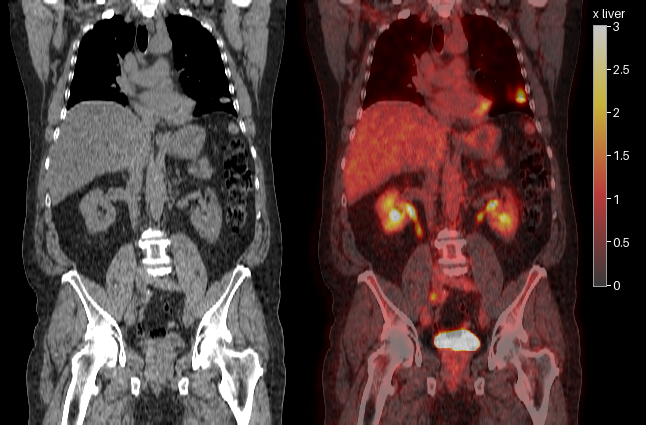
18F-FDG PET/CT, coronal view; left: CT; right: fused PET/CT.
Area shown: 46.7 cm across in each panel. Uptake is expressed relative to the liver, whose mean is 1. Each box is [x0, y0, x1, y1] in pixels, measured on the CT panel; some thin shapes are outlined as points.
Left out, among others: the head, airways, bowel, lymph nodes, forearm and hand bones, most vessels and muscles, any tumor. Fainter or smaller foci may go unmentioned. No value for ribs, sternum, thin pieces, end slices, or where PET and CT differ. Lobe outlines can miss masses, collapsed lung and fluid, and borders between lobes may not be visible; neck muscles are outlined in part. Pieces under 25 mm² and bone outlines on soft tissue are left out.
The plane lies in the middle of the trunk.
Anatomy and uptake:
Left adrenal: [173, 178, 182, 183]
Bladder: [139, 334, 183, 352]; peak above the display maximum of 3 x liver
Left kidney: [190, 191, 221, 240]; about 1.4 x liver
Right kidney: [79, 191, 115, 233]; about 1.6 x liver
Liver: [48, 103, 150, 205]; here 1.1 times the whole liver's mean
Lower lobe of the left lung: [194, 109, 212, 115] and [224, 109, 235, 115]
Lower lobe of the right lung: [115, 100, 127, 105] and [67, 103, 73, 108]
Middle lobe of the right lung: [69, 78, 125, 102]; about 0.3 x liver
Upper lobe of the left lung: [166, 16, 232, 108]; about 0.3 x liver outside the focus
Upper lobe of the right lung: [73, 16, 134, 80]; about 0.3 x liver
Pancreas: [194, 159, 212, 177]; about 0.4 x liver
Spleen: [229, 125, 237, 133]
Stomach with its contents: [165, 125, 205, 158]; about 0.8 x liver
Heart muscle: [167, 97, 194, 124]; up to 2.0 x liver
Left atrium: [141, 84, 177, 118]; about 0.8 x liver
Right atrium: [134, 103, 152, 118]; about 0.7 x liver
Left ventricle: [169, 100, 182, 118]
Aorta: [149, 169, 166, 221] and [149, 34, 171, 52]; about 0.8 x liver
Left iliac artery: [169, 281, 179, 290] and [185, 306, 188, 311]
Right iliac artery: [128, 297, 136, 308] and [142, 294, 148, 302]
Left iliac vein: [148, 278, 168, 290] and [183, 312, 193, 324]
Right iliac vein: [135, 269, 146, 293] and [125, 309, 134, 324]; about 0.8 x liver
IVC: [128, 156, 144, 230] and [142, 119, 155, 133]; about 0.9 x liver
Portal or splenic vein: [188, 166, 194, 174]
Pulmonary artery: [133, 62, 167, 86]; about 0.8 x liver
Left gluteus medius: [240, 278, 264, 349]; about 0.3 x liver
Right gluteus medius: [48, 291, 72, 349]; about 0.3 x liver
Left gluteus minimus: [227, 294, 244, 346]; about 0.4 x liver
Right gluteus minimus: [70, 287, 86, 343]; about 0.4 x liver
Left iliopsoas muscle: [174, 234, 232, 315]; about 0.3 x liver
Right iliopsoas muscle: [81, 247, 135, 318]; about 0.3 x liver
Left iliac bone and acetabulum: outline 242,266 243,269 248,269 250,274 249,277 244,277 237,284 226,309 225,324 226,330 230,334 230,340 225,340 224,343 222,340 212,340 211,343 206,343 202,347 202,352 209,359 209,365 206,368 202,368 201,365 199,368 193,368 192,356 200,322 204,318 205,312 208,312 227,290 235,269 241,269; about 0.5 x liver
Left ischiopubic ramus and ischium: [178, 378, 188, 393]
Right iliac bone and acetabulum: outline 67,272 77,272 80,283 83,284 86,293 101,309 107,312 107,315 113,319 119,328 124,350 124,365 120,365 120,350 115,349 114,344 110,343 109,340 87,340 87,325 89,324 87,312 73,284 69,280 64,280 62,283 62,275 66,275; about 0.5 x liver
Right ischiopubic ramus and ischium: [131, 378, 139, 396]
Right clavicle: [98, 0, 104, 2]
Left femur: [200, 334, 262, 424]; about 0.3 x liver
Right femur: [62, 334, 116, 424]; about 0.3 x liver
Left humerus: [232, 0, 250, 5]
Right humerus: [44, 0, 56, 2]
Vertebrae (parts of five levels): [132, 0, 163, 11] and [144, 12, 152, 15] and [143, 231, 160, 236] and [142, 241, 168, 261] and [147, 269, 162, 271]; about 0.5 x liver
Right ribs: [102, 9, 112, 18] and [84, 25, 91, 33] and [73, 41, 78, 49] and [71, 56, 75, 65] and [69, 72, 72, 80] and [65, 91, 69, 99] and [61, 109, 65, 118] and [54, 128, 58, 140] and [45, 156, 48, 168] and [45, 194, 50, 205]
Left ribs: [180, 9, 190, 15] and [202, 25, 211, 30] and [217, 41, 222, 46] and [222, 53, 226, 61] and [225, 69, 229, 77] and [229, 84, 233, 93] and [233, 100, 237, 111] and [240, 122, 245, 130] and [252, 147, 255, 155] and [255, 178, 258, 190]
Increased uptake in or close to the left kidney lies at [182, 212, 185, 218], [191, 200, 200, 208] and [204, 216, 212, 221]; brightest of these: peak above the display maximum of 3 x liver. On PET there is increased uptake at [90, 200, 94, 205], [93, 209, 105, 224] and [110, 203, 119, 218], in or next to the right kidney (brightest of these: peak above the display maximum of 3 x liver).
A focus of increased uptake lies at the edge of the upper lobe of the left lung, at [219, 87, 229, 102]; up to 2.8 x liver.